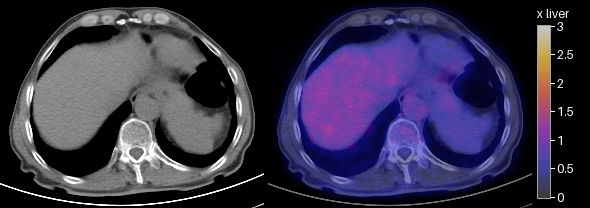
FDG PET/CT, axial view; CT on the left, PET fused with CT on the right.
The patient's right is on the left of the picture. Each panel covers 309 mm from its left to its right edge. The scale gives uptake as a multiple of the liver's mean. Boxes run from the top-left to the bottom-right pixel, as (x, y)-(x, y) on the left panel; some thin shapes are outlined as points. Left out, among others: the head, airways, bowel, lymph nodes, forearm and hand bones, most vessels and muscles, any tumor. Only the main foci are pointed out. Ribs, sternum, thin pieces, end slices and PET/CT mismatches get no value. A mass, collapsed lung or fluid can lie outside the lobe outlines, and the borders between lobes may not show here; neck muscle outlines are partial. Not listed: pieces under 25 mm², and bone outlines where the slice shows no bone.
Lower chest and upper abdomen.
Structures:
Liver: (33, 42)-(143, 147); here 1.0 times the whole liver's mean
Left lower lobe: outline (227, 86) (233, 87) (235, 128) (232, 140) (220, 156) (205, 165) (191, 165) (167, 155) (158, 142) (157, 125) (164, 140) (186, 155) (213, 156) (225, 146) (233, 118) (230, 89)
Right lower lobe: outline (128, 101) (129, 113) (120, 121) (109, 159) (102, 167) (82, 176) (72, 176) (52, 167) (39, 154) (32, 125) (39, 140) (47, 146) (60, 151) (77, 151) (92, 141) (113, 112); mean uptake 0.4 times the liver's
Right middle lobe: outline (103, 25) (114, 31) (107, 37) (85, 38) (74, 42) (46, 68) (43, 67) (67, 34) (75, 29)
Left upper lobe: outline (201, 42) (224, 66) (232, 83) (227, 85) (221, 71) (215, 65) (215, 60) (207, 58)
Spleen: (167, 111)-(220, 152); mean uptake 0.7 times the liver's
Stomach: (165, 93)-(192, 119); mean uptake 0.8 times the liver's
Myocardium: (175, 50)-(197, 69)
Right ventricle: (150, 36)-(184, 65); mean uptake 0.6 times the liver's
Aorta: (135, 96)-(157, 119); mean uptake 0.8 times the liver's
Inferior vena cava: (107, 93)-(127, 109)
Left deep back muscles: (142, 166)-(184, 183); mean uptake 0.3 times the liver's
Right deep back muscles: (93, 168)-(134, 186); mean uptake 0.3 times the liver's
Vertebrae (parts of two levels): (119, 119)-(159, 167) and (133, 165)-(141, 182); mean uptake 0.8 times the liver's
Right ribs: (41, 43)-(55, 62) and (27, 86)-(32, 104) and (26, 121)-(32, 141) and (110, 147)-(118, 161) and (33, 152)-(46, 167) and (64, 176)-(82, 183)
Left ribs: (205, 41)-(220, 55) and (228, 68)-(236, 83) and (236, 98)-(240, 114) and (233, 126)-(241, 145) and outline (155, 144) (166, 157) (185, 166) (186, 169) (179, 169) (153, 155) (152, 149) and (209, 157)-(225, 170)